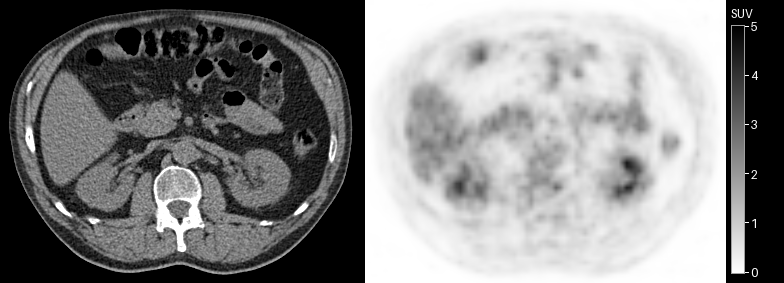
PET/CT with FDG, axial slice; left: CT; right: PET, darker meaning more uptake.
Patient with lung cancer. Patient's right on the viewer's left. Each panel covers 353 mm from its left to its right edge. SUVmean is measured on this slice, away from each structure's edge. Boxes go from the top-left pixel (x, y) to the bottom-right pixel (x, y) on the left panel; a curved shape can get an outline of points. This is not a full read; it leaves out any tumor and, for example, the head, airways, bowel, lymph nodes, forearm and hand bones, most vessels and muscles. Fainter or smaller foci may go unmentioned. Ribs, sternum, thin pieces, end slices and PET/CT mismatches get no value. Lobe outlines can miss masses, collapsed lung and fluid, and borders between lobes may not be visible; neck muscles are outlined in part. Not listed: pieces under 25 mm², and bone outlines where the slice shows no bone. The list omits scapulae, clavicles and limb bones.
The slice passes through the abdomen.
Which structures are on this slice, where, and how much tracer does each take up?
Left kidney (226, 148) to (292, 205): SUVmean about 2.3. Right kidney (73, 152) to (134, 210): SUVmean about 2.4. Liver (39, 69) to (117, 185): SUVmean about 1.9. Pancreas (135, 98) to (176, 135): SUVmean about 1.8. The aorta is at (172, 140) to (192, 160), SUVmean about 1.7. The inferior vena cava is at (147, 140) to (159, 147). Left deep back muscles (189, 223) to (267, 260): SUVmean about 0.6. Right deep back muscles, (89, 227) to (171, 260), SUVmean about 0.5. The left psoas is at (202, 173) to (225, 210), SUVmean about 0.8. The right psoas is at (131, 173) to (151, 214), SUVmean about 1.1. Vertebrae (parts of two levels) (154, 166) to (204, 231) and outline (169, 215) (176, 219) (180, 229) (183, 225) (183, 218) (190, 216) (193, 221) (194, 226) (185, 228) (181, 232) (182, 243) (185, 246) (182, 251) (177, 248) (179, 240) (177, 230) (166, 226): SUVmean about 1.7. Right ribs at (26, 126) to (33, 149) and (55, 203) to (70, 215) and (88, 218) to (97, 223). The left ribs are at (329, 132) to (336, 160) and (296, 203) to (307, 214) and (262, 221) to (271, 225).
Increased uptake in or close to the left kidney lies at (260, 161) to (266, 167); peak SUV 4.5 in this picture.